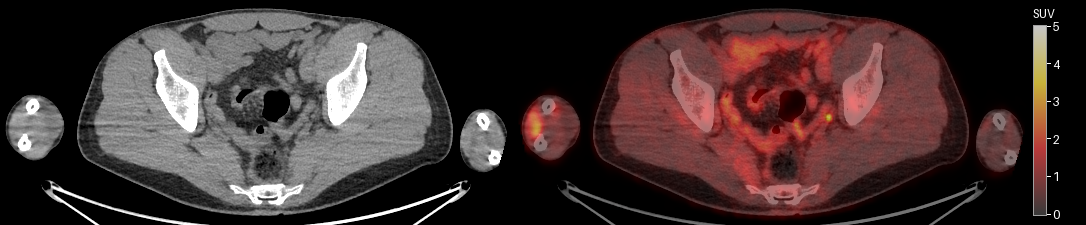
FDG PET/CT, transverse slice; left: CT; right: fused PET/CT.
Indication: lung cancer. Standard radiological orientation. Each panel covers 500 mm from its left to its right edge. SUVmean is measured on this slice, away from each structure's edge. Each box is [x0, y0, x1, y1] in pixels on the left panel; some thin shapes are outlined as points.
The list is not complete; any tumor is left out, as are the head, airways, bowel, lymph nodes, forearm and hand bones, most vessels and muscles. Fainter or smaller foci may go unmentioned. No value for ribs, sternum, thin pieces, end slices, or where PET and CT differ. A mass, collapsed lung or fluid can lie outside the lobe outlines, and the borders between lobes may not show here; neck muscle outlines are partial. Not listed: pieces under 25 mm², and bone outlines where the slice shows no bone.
Pelvic level.
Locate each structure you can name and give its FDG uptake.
The left external iliac artery is at [308, 47, 316, 57]. Right external iliac artery: [201, 48, 210, 59]. Left external iliac vein, [300, 56, 313, 81], SUVmean 1.4. Right external iliac vein, [207, 59, 220, 83], SUVmean 1.5. Left gluteus maximus outline 424,110 424,131 416,147 357,168 320,193 308,191 320,167 342,143: SUVmean 0.6. The right gluteus maximus is at outline 104,122 142,131 184,147 211,167 228,189 229,196 214,196 182,175 112,153 101,140, SUVmean 0.7. Left gluteus medius [353, 41, 424, 131]: SUVmean 0.7. Right gluteus medius, [101, 53, 148, 128], SUVmean 0.9. Left gluteus minimus, [359, 44, 384, 114], SUVmean 0.7. Right gluteus minimus outline 138,50 148,56 151,88 171,121 149,110 137,91 132,67: SUVmean 0.9. Left iliopsoas, [314, 25, 366, 78], SUVmean 0.6. Right iliopsoas, [149, 32, 204, 85], SUVmean 0.6. Left ilium [327, 43, 366, 125]: SUVmean 1.1. Right ilium [154, 50, 198, 131]: SUVmean 1.1. Sacrum [231, 184, 302, 204]: SUVmean 1.0.